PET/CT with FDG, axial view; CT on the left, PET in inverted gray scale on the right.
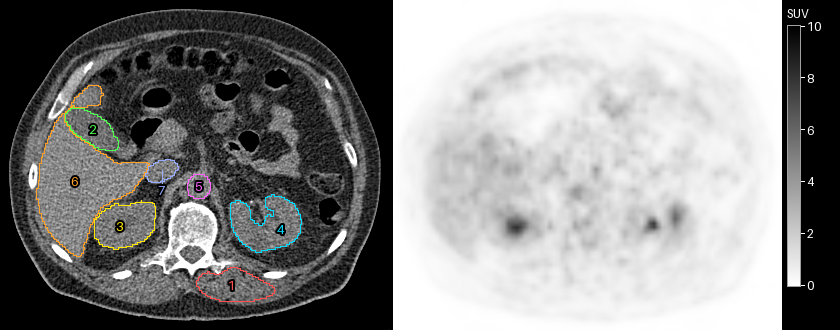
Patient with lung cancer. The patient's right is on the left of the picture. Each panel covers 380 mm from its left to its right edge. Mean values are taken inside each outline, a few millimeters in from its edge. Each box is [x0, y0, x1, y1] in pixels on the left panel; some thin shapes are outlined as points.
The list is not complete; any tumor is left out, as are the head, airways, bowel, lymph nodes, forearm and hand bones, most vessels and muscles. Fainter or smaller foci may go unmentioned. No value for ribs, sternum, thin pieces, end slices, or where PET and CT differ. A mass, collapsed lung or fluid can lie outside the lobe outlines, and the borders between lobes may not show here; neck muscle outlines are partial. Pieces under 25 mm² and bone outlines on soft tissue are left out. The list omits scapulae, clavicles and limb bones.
The slice passes through the abdomen.
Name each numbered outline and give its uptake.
1: left deep back muscles, SUVmean 0.7
2: gallbladder, SUVmean 1.7
3: right kidney, SUVmean 3.4
4: left kidney, SUVmean 2.5
5: aorta, SUVmean 2.0
6: liver, SUVmean 2.2
7: inferior vena cava, SUVmean 2.3
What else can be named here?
Pancreas: [155, 119, 183, 152]; SUVmean 1.2
Stomach: [141, 85, 174, 113]; SUVmean 0.1
Right deep back muscles: [102, 270, 184, 299]; SUVmean 0.8
Left psoas: [221, 237, 229, 249]
Vertebra: [153, 204, 222, 273]; SUVmean 1.9
Right ribs: [50, 94, 66, 116] and [30, 163, 37, 187] and [51, 243, 70, 261] and [113, 271, 130, 278]
Left ribs: [344, 140, 355, 164] and [328, 230, 346, 252] and [223, 259, 237, 265] and [265, 271, 286, 276]
On PET there is increased uptake at [252, 218, 266, 231] and [278, 208, 287, 226], in or next to the left kidney (brightest of these: peak SUV 7.5 in this picture). On PET there is increased uptake at [112, 215, 135, 237], in or next to the right kidney (peak SUV 8.2 in this picture).